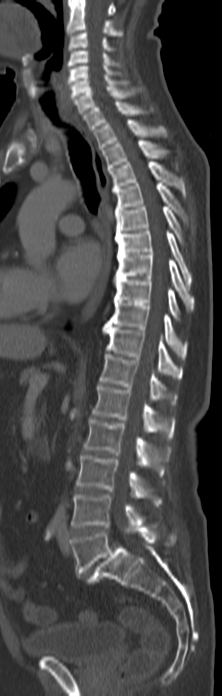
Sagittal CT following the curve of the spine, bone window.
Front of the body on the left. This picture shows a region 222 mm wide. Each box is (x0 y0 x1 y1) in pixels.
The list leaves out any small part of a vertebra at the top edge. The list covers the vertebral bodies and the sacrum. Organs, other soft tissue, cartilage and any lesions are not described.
C2 at (67 0 85 32) (only partly shown). C3 at (71 35 86 47). C4 at (71 51 87 62). C5 at (71 66 87 78). The C6 vertebra is at (72 81 88 94). The C7 vertebra is at (77 96 93 109). T1 at (86 110 102 126). The T2 vertebra is at (96 127 114 145). The T3 vertebra is at (106 147 124 164). T4 at (112 165 133 185). T5 at (118 186 141 206). T6 at (120 209 147 230). T7 at (120 232 150 251). T8: (118 255 152 276). The T9 vertebra is at (118 280 150 302). The T10 vertebra is at (113 303 149 328). The T11 vertebra is at (111 330 144 356). T12: (103 360 136 386). L1 at (95 390 129 416). The L2 vertebra is at (87 421 122 452). The L3 vertebra is at (78 456 116 488). L4 at (72 495 110 524). L5 at (72 534 108 569). Sacrum and coccyx: (89 546 198 683).